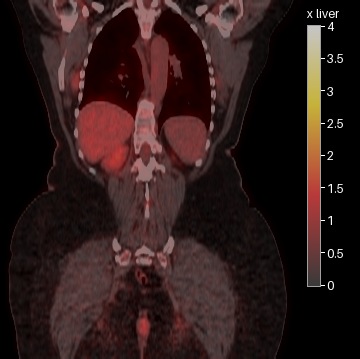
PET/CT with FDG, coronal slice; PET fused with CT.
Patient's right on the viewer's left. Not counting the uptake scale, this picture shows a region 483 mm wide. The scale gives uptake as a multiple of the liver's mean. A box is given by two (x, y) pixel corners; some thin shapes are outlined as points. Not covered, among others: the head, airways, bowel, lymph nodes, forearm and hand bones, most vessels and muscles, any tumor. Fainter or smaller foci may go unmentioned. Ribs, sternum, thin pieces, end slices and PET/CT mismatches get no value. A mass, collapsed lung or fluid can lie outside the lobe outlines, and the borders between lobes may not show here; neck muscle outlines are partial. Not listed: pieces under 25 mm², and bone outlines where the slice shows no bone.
The plane lies in the back part of the trunk.
On this slice:
- Right kidney: (102, 147)-(127, 171); mean uptake 1.3 times the liver's
- Liver: (78, 103)-(132, 161); here 1.0 times the whole liver's mean
- Left lower lobe: (158, 69)-(210, 127); mean uptake 0.3 times the liver's
- Right lower lobe: (79, 56)-(142, 115); mean uptake 0.4 times the liver's
- Left upper lobe: (154, 12)-(207, 77); mean uptake 0.3 times the liver's
- Right upper lobe: (87, 9)-(137, 68); mean uptake 0.3 times the liver's
- Spleen: (165, 116)-(205, 161); mean uptake 0.7 times the liver's
- Aorta: (151, 37)-(169, 102); mean uptake 0.7 times the liver's
- Pulmonary artery: (171, 59)-(179, 71)
- Left deep back muscles: (146, 172)-(182, 249); mean uptake 0.3 times the liver's
- Right deep back muscles: (110, 178)-(144, 249); mean uptake 0.3 times the liver's
- Left gluteus maximus: (172, 240)-(233, 358); mean uptake 0.2 times the liver's
- Right gluteus maximus: (53, 237)-(112, 355); mean uptake 0.3 times the liver's
- Left ilium: (164, 237)-(173, 252)
- Right ilium: (113, 237)-(119, 252)
- Sacrum: (135, 247)-(153, 264) and (118, 250)-(130, 264) and (157, 253)-(165, 267); mean uptake 0.5 times the liver's
- Left clavicle: (196, 6)-(205, 15)
- Right clavicle: (93, 3)-(102, 11)
- Left humerus: (219, 0)-(242, 27); mean uptake 0.2 times the liver's
- Right humerus: (53, 0)-(76, 18); mean uptake 0.3 times the liver's
- Left scapula: (206, 12)-(231, 36); mean uptake 0.4 times the liver's
- Right scapula: (61, 12)-(77, 33) and (59, 56)-(64, 86) and (82, 6)-(88, 18); mean uptake 0.6 times the liver's
- Vertebrae (parts of 11 levels): (136, 0)-(142, 8) and (152, 0)-(157, 5) and (138, 9)-(153, 24) and (140, 25)-(151, 36) and (144, 34)-(148, 36) and (141, 100)-(150, 105) and (136, 106)-(153, 121) and (134, 122)-(155, 139) and (134, 140)-(143, 152) and (148, 140)-(157, 152) and (131, 156)-(164, 180) and (145, 184)-(148, 199) and (145, 206)-(148, 218); mean uptake 0.7 times the liver's
- Right ribs: (113, 0)-(132, 18) and (96, 28)-(101, 33) and (88, 44)-(91, 52) and (84, 59)-(87, 65) and (80, 72)-(83, 77) and (79, 81)-(83, 90) and (78, 94)-(81, 102) and (75, 109)-(77, 118) and (74, 128)-(77, 136) and (78, 150)-(82, 158) and (90, 169)-(94, 174)
- Left ribs: (165, 0)-(180, 15) and (156, 9)-(159, 15) and (190, 25)-(196, 33) and (202, 41)-(205, 49) and (206, 53)-(210, 61) and (209, 69)-(212, 74) and (210, 78)-(214, 86) and (212, 91)-(215, 99) and (212, 106)-(214, 111) and (210, 122)-(212, 130) and (206, 140)-(209, 149) and (196, 159)-(201, 164)